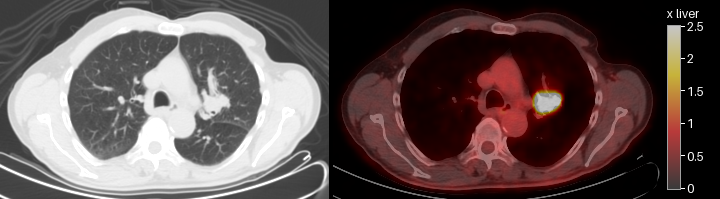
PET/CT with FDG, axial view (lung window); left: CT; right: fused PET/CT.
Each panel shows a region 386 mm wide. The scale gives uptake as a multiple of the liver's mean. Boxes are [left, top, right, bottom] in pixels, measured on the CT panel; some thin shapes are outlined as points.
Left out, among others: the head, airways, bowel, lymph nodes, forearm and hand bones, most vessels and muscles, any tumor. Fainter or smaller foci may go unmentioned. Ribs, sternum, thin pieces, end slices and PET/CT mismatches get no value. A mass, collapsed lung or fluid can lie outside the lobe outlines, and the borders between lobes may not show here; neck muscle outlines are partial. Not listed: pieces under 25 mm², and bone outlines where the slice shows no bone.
Chest.
Left lower lobe [174, 118, 248, 165]: mean uptake 0.2 times the liver's. Right lower lobe at [96, 143, 134, 160]. Left upper lobe [179, 33, 261, 129] and [194, 112, 204, 119]: mean uptake 0.2 times the liver's. Right upper lobe, [67, 30, 177, 156], mean uptake 0.2 times the liver's. Aorta [158, 58, 188, 94] and [169, 109, 195, 137]: mean uptake 0.8 times the liver's. The left deep back muscles are at [159, 161, 183, 176], mean uptake 0.4 times the liver's. Right deep back muscles [127, 160, 151, 175]: mean uptake 0.4 times the liver's. Left scapula at outline 285,107 292,109 293,113 283,121 277,137 260,154 253,166 252,163 258,153 276,134 282,118 282,110. Right scapula at outline 43,114 47,114 50,118 52,136 58,145 80,166 95,174 96,177 80,174 79,167 52,140 48,125 38,119 37,117. The sternum is at [158, 22, 184, 34]. Vertebrae (parts of two levels) at [145, 118, 167, 134] and outline 145,127 146,128 144,132 145,135 148,137 159,138 165,135 167,136 166,148 179,160 178,165 174,164 167,158 157,159 154,157 141,157 132,163 128,161 129,156 142,146 142,137 and [150, 158, 157, 167]. The right ribs are at [65, 69, 71, 83] and [60, 94, 66, 107] and [63, 114, 70, 131] and [136, 134, 140, 146] and [74, 142, 100, 165]. Left ribs at [255, 66, 263, 81] and [262, 92, 268, 105] and [256, 112, 264, 128] and [168, 136, 179, 157] and [225, 138, 250, 165].
There is a focus of increased uptake in the left lung field, in or next to the left upper lobe (peak above 2.5 times the liver's mean, the top of the scale), at [200, 91, 228, 114].